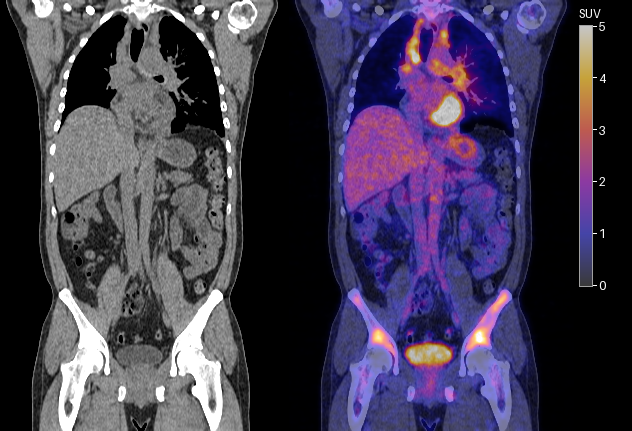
18F-FDG PET/CT, coronal reformat; left: CT; right: fused PET/CT.
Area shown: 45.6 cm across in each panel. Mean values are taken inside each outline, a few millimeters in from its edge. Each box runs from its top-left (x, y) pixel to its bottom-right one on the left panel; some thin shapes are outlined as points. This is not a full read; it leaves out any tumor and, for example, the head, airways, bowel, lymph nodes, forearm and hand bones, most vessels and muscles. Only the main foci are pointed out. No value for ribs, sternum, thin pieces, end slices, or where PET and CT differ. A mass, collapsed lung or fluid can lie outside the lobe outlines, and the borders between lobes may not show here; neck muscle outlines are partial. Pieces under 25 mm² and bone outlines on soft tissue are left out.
The plane lies in the middle of the trunk.
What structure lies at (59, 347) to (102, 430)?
Right femur, SUVmean 0.9.
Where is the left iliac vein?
At (163, 311) to (169, 327).
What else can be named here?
Left humerus: (228, 0) to (256, 29); SUVmean 0.8
Aorta: (139, 154) to (154, 246) and (141, 49) to (161, 65); SUVmean 2.0, similar to the liver
Left common iliac vein: (139, 266) to (141, 274)
Right inferior pubic (ischiopubic) ramus: (118, 386) to (125, 400)
Left femur: (177, 347) to (221, 430); SUVmean 0.9
Right ilium and acetabulum: outline (62, 289) (69, 290) (70, 297) (84, 318) (102, 337) (107, 350) (107, 374) (104, 372) (104, 362) (94, 351) (79, 348) (80, 332) (71, 309) (59, 297) (59, 292); SUVmean 2.2
Portal and splenic vein: (164, 174) to (170, 179)
Pancreas: (169, 171) to (191, 185); SUVmean 1.6, below the liver
Right iliac vein: (112, 307) to (119, 321)
Left adrenal gland: (158, 174) to (164, 190)
Left scapula: (228, 24) to (238, 33) and (212, 11) to (217, 20)
Left inferior pubic (ischiopubic) ramus: (155, 386) to (163, 400); SUVmean 1.8
Myocardium: (151, 107) to (170, 128); peak above SUV 5, the top of the scale
Stomach: (154, 139) to (196, 168); SUVmean 2.1, similar to the liver
Right gluteus minimus: (63, 305) to (77, 353); SUVmean 0.6
Right common iliac artery: outline (137, 251) (140, 251) (138, 267) (134, 273) (129, 275) (120, 299) (120, 281) (123, 275) (129, 271)
Left atrium: (123, 82) to (156, 115); SUVmean 2.3, similar to the liver
Right gluteus medius: (43, 311) to (64, 363); SUVmean 0.5
Left ilium and acetabulum: outline (214, 289) (221, 292) (221, 299) (212, 307) (205, 320) (205, 325) (199, 337) (202, 348) (186, 349) (181, 353) (175, 361) (178, 368) (183, 371) (183, 374) (171, 376) (171, 350) (176, 337) (186, 329); SUVmean 2.8
Left gluteus medius: (214, 304) to (232, 353); SUVmean 0.5
Right common iliac vein: (128, 259) to (133, 267)
Left clavicle: (195, 6) to (203, 14)
Left gluteus minimus: (203, 309) to (216, 355); SUVmean 0.6
Right middle lobe: (67, 75) to (114, 98); SUVmean 0.6, well below the liver
Left iliopsoas: (157, 257) to (208, 333); SUVmean 0.7
Liver: (54, 105) to (138, 211); SUVmean 2.2
Right atrium: (115, 103) to (129, 119); SUVmean 1.5, below the liver
Right upper lobe: (69, 17) to (124, 76); SUVmean 0.6, well below the liver
Right lower lobe: (62, 90) to (109, 119); SUVmean 0.6, well below the liver
Left ribs: (153, 4) to (159, 10) and (171, 11) to (183, 21) and (197, 34) to (203, 40) and (209, 51) to (213, 57) and (214, 67) to (218, 76) and (219, 86) to (223, 95) and (221, 103) to (225, 111) and (223, 118) to (228, 128) and (226, 141) to (230, 151) and (228, 167) to (230, 177) and (226, 204) to (230, 213)
Right humerus: (32, 0) to (52, 18); SUVmean 0.9
Right ribs: (124, 6) to (129, 12) and (100, 13) to (110, 23) and (80, 39) to (87, 46) and (69, 56) to (73, 61) and (64, 71) to (68, 78) and (60, 88) to (65, 96) and (59, 103) to (63, 111) and (54, 120) to (59, 130) and (50, 144) to (54, 155) and (49, 172) to (52, 181) and (52, 206) to (55, 216)
Right clavicle: (86, 6) to (93, 14)
Pulmonary artery: (116, 67) to (134, 80) and (155, 66) to (166, 72); SUVmean 1.9, similar to the liver
Urinary bladder: (116, 345) to (161, 364); peak above SUV 5, the top of the scale
Left common iliac artery: outline (146, 247) (149, 249) (150, 271) (157, 283) (158, 293) (153, 289) (151, 277) (147, 273) (143, 261) (142, 251); SUVmean 1.5, below the liver
Right iliopsoas: (76, 268) to (119, 334); SUVmean 0.7
Inferior vena cava: (120, 165) to (136, 254) and (117, 114) to (133, 143); SUVmean 1.7, below the liver
Left lower lobe: (170, 82) to (218, 125); SUVmean 1.2, below the liver
Left upper lobe: (162, 34) to (216, 89); SUVmean 1.2, below the liver
Vertebrae (parts of two levels): (120, 0) to (127, 3) and (131, 0) to (150, 5) and (131, 6) to (150, 18); SUVmean 2.0
Right scapula: (64, 4) to (69, 10)
There is a focus of increased uptake in the chest, right of the midline, next to the right upper lobe (peak above SUV 5, the top of the scale), at (118, 36) to (131, 63). There is a focus of increased uptake in the chest, left of the midline (peak SUV 4.5 in this picture), at (151, 30) to (159, 44). There is a focus of increased uptake in the chest, left of the midline, next to the left upper lobe and the pulmonary artery (peak SUV 4.3 in this picture), at (162, 66) to (177, 87). Focal uptake in the chest, near the midline, next to the aorta, at (143, 62) to (152, 74): peak SUV 4.1 in this picture. Focal uptake in the lower neck or upper chest, right of the midline, at (128, 19) to (133, 25): peak SUV 3.7 in this picture. A focus of increased uptake lies in the chest, right of the midline, next to the right upper lobe, at (126, 30) to (128, 33); peak SUV 3.3 in this picture.